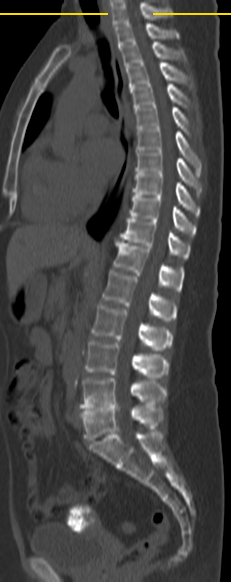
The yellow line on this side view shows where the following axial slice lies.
The line runs through the body of T1.
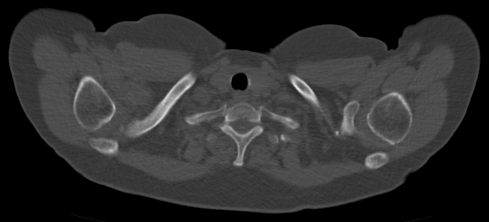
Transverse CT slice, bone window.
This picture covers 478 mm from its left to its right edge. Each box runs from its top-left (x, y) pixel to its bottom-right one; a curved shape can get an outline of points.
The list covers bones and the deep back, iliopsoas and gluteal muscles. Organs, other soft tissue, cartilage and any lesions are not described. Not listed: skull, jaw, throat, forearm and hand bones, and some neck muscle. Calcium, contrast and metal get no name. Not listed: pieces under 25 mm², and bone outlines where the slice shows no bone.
Structures:
T1 vertebra: outline (241, 102) (257, 110) (259, 123) (237, 118) (228, 124) (240, 134) (257, 125) (262, 127) (262, 132) (248, 142) (243, 150) (242, 164) (234, 164) (238, 155) (237, 144) (217, 124) (223, 123) (228, 108)
Part of T2: (269, 136) to (277, 141) and (209, 134) to (216, 140)
Left 1st rib: (272, 115) to (297, 128)
Left 2nd rib: (280, 134) to (290, 140)
Right 1st rib: (186, 110) to (221, 124)
Left clavicle: outline (289, 74) (298, 76) (306, 83) (313, 92) (317, 105) (293, 85) (288, 77)
Right clavicle: outline (190, 71) (195, 74) (194, 81) (159, 122) (140, 134) (125, 132) (129, 124) (147, 117)
Left humerus: (366, 91) to (411, 144)
Right humerus: (73, 75) to (116, 131)
Left scapula: (338, 102) to (371, 141) and (365, 152) to (386, 169)
Right scapula: (92, 138) to (117, 155) and (116, 116) to (141, 130)
Left deep back muscles: (248, 139) to (274, 164)
Right deep back muscles: (209, 136) to (234, 161)